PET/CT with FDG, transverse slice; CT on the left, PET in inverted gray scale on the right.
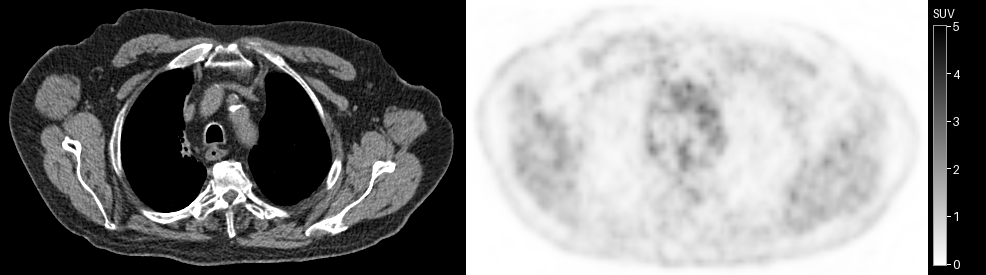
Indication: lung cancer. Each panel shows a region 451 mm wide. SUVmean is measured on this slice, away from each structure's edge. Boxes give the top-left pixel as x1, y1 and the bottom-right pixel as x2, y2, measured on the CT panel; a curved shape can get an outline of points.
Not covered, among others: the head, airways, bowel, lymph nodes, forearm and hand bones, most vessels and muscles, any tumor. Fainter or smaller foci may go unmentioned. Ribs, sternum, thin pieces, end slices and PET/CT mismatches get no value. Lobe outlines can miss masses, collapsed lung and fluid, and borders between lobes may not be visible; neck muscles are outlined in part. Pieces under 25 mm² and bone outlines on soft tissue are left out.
Chest.
The left upper lobe is at x1=250 y1=77 x2=329 y2=204, SUVmean 0.3. The right upper lobe is at x1=121 y1=70 x2=206 y2=210, SUVmean 0.4. Aorta at x1=241 y1=125 x2=252 y2=138. Left deep back muscles, x1=236 y1=210 x2=266 y2=233, SUVmean 0.5. Right deep back muscles, x1=190 y1=213 x2=223 y2=235, SUVmean 0.7. The left scapula is at outline 377,161 392,162 394,168 378,175 369,192 344,214 341,219 344,228 333,233 315,229 307,234 311,226 338,214 364,194, SUVmean 1.2. The right scapula is at outline 66,138 80,144 80,176 99,201 106,219 114,228 106,227 105,217 94,197 79,180 77,160 62,145. The sternum is at x1=207 y1=44 x2=249 y2=65. Vertebrae (parts of two levels) x1=215 y1=162 x2=247 y2=189 and outline 218,185 221,185 222,187 224,187 225,188 227,187 234,187 235,188 238,188 238,189 240,190 240,192 243,194 244,196 244,200 243,201 235,201 236,200 236,197 239,195 239,191 238,190 236,190 234,187 228,187 227,188 227,190 225,190 224,192 221,194 221,198 223,199 223,200 226,202 227,204 226,206 219,206 218,207 216,207 215,209 211,210 210,212 208,212 206,215 201,216 200,218 196,218 195,216 196,214 198,213 199,208 200,208 202,205 205,203 205,202 209,201 210,199 212,199 213,197 216,195 216,187 217,187 and x1=245 y1=204 x2=263 y2=216 and x1=225 y1=211 x2=234 y2=236: SUVmean 0.8. Right ribs: x1=111 y1=116 x2=121 y2=175 and outline 209,185 211,195 200,203 193,214 188,213 162,223 144,213 174,213 183,210. Left ribs: outline 278,58 283,60 283,63 291,71 294,71 311,90 320,105 323,116 319,113 312,97 308,95 298,80 275,63 and x1=327 y1=160 x2=340 y2=189 and outline 249,184 251,192 258,199 286,212 288,215 266,217 264,209 247,196 246,188.